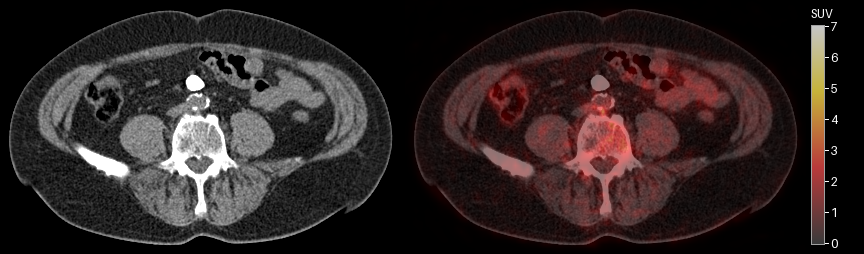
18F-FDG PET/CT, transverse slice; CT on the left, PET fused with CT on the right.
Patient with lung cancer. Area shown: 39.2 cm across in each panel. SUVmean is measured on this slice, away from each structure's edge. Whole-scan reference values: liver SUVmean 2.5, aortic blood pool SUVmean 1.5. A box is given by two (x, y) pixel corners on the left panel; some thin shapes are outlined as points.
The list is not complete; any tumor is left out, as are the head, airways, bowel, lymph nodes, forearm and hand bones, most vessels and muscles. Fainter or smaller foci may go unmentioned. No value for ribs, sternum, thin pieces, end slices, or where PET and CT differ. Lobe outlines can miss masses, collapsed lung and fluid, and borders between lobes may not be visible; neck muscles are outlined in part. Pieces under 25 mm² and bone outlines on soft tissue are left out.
Level of the iliac crests.
| Structure | Location | Uptake |
|---|---|---|
| left common iliac artery | (200, 97)-(209, 107) | - |
| right common iliac artery | (187, 96)-(199, 108) | - |
| left deep back muscles | (207, 171)-(268, 222) | SUVmean 0.7 |
| right deep back muscles | (135, 172)-(194, 222) | SUVmean 0.6 |
| left psoas | (230, 111)-(269, 155) | SUVmean 1.0 |
| right psoas | (121, 116)-(165, 158) | SUVmean 0.9 |
| right ilium | outline (77, 145) (123, 163) (128, 166) (128, 175) (123, 178) (106, 175) (102, 168) (90, 164) (75, 150) | SUVmean 1.0 |
| vertebra | outline (209, 116) (216, 117) (226, 155) (236, 163) (236, 167) (221, 167) (217, 173) (206, 177) (202, 185) (205, 212) (197, 215) (195, 179) (181, 175) (177, 168) (169, 171) (160, 165) (172, 156) (175, 129) (181, 119) (206, 119) | SUVmean 1.9 |